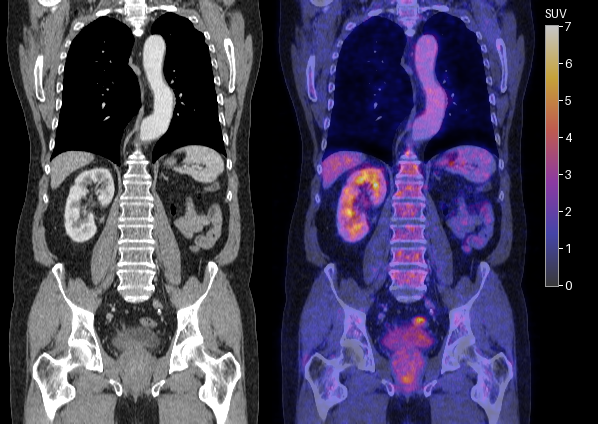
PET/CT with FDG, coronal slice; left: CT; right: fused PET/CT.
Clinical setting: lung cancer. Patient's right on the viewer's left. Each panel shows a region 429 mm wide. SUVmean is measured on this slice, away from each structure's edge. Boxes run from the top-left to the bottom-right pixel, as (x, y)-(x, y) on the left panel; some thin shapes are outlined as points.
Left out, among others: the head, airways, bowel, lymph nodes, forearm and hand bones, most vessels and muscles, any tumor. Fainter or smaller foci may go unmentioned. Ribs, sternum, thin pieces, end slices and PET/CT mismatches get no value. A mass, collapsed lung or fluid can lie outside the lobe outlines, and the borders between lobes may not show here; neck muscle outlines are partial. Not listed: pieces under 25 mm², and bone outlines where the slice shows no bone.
The plane lies in the back part of the trunk.
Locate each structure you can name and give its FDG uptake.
Structures:
Left adrenal gland: (161, 174)-(166, 179)
Urinary bladder: (112, 328)-(158, 352); peak SUV 4.1 in this picture
Right kidney: (65, 169)-(114, 241); SUVmean about 3.8, above the liver
Liver: (51, 152)-(93, 187); SUVmean about 2.8
Left lower lobe: (152, 54)-(224, 162) and (179, 49)-(187, 50); SUVmean about 0.5, well below the liver
Right lower lobe: (51, 68)-(139, 164); SUVmean about 0.6, well below the liver
Left upper lobe: (151, 13)-(212, 78); SUVmean about 0.6, well below the liver
Right upper lobe: (64, 17)-(132, 80); SUVmean about 0.7, well below the liver
Spleen: (174, 146)-(222, 183); SUVmean about 2.0, below the liver
Stomach: (167, 159)-(173, 164)
Aorta: (140, 36)-(172, 140); SUVmean about 2.4, similar to the liver
Left iliac vein: (156, 300)-(160, 305)
Portal and splenic vein: (195, 167)-(201, 170)
Left gluteus medius: (206, 272)-(238, 348); SUVmean about 1.1
Right gluteus medius: (28, 274)-(58, 359); SUVmean about 1.1
Left gluteus minimus: (197, 306)-(218, 352); SUVmean about 1.2
Right gluteus minimus: (47, 304)-(71, 354); SUVmean about 1.3
Left iliopsoas: outline (156, 199) (161, 204) (161, 209) (174, 238) (175, 249) (177, 250) (178, 277) (175, 286) (180, 289) (189, 278) (206, 276) (207, 282) (203, 290) (192, 297) (183, 307) (176, 305) (170, 285) (162, 275) (157, 252) (158, 240) (154, 234) (156, 222) (154, 204); SUVmean about 1.1
Right iliopsoas: outline (114, 201) (116, 203) (116, 220) (114, 221) (114, 226) (116, 227) (114, 249) (116, 252) (114, 253) (112, 275) (111, 279) (100, 287) (99, 299) (95, 307) (87, 309) (70, 297) (68, 294) (68, 281) (81, 280) (87, 287) (98, 286) (92, 273) (94, 250) (96, 240) (103, 230); SUVmean about 1.0
Left ilium and acetabulum: outline (209, 261) (212, 261) (216, 266) (216, 273) (210, 283) (210, 288) (196, 310) (196, 324) (202, 342) (197, 346) (190, 346) (184, 351) (187, 367) (174, 370) (169, 374) (170, 356) (176, 332) (178, 331) (176, 313) (180, 308) (191, 304) (205, 292) (209, 282); SUVmean about 1.5
Left inferior pubic (ischiopubic) ramus and ischium: (151, 379)-(164, 397); SUVmean about 1.7
Right ilium and acetabulum: outline (56, 263) (61, 263) (62, 282) (66, 294) (76, 304) (92, 313) (92, 329) (100, 353) (102, 370) (93, 370) (86, 367) (85, 362) (89, 359) (89, 355) (80, 346) (71, 346) (68, 342) (72, 329) (73, 313) (54, 275) (53, 268); SUVmean about 1.5
Right inferior pubic (ischiopubic) ramus and ischium: (109, 379)-(121, 395)
Sacrum: (124, 295)-(147, 301)
Left femur: (181, 341)-(240, 423); SUVmean about 1.2
Right femur: (33, 341)-(91, 421); SUVmean about 1.1
Right humerus: (38, 0)-(60, 7)
Left scapula: (223, 38)-(234, 91); SUVmean about 1.8
Right scapula: (34, 56)-(44, 100) and (51, 6)-(55, 10); SUVmean about 1.8
Vertebrae (parts of 11 levels): (118, 0)-(121, 3) and (124, 0)-(144, 5) and (125, 6)-(144, 20) and (131, 21)-(142, 33) and (136, 34)-(140, 35) and (129, 144)-(144, 158) and (124, 161)-(149, 177) and (120, 182)-(152, 200) and (118, 203)-(152, 220) and (117, 225)-(153, 243) and (117, 248)-(154, 265) and (117, 270)-(154, 288); SUVmean about 2.7
Right ribs: (96, 9)-(108, 16) and (73, 23)-(83, 29) and (65, 41)-(69, 46) and (60, 53)-(65, 59) and (58, 66)-(63, 74) and (56, 83)-(62, 93) and (56, 99)-(61, 110) and (52, 118)-(57, 128) and (49, 139)-(53, 149) and (45, 165)-(48, 173) and (43, 193)-(46, 202)
Left ribs: (161, 6)-(175, 10) and (189, 17)-(196, 22) and (204, 32)-(208, 38) and (209, 45)-(213, 52) and (211, 60)-(216, 68) and (213, 77)-(219, 85) and (217, 94)-(222, 104) and (219, 113)-(224, 125) and (223, 133)-(227, 145) and (227, 159)-(230, 170) and (227, 191)-(230, 198)
Increased uptake in or close to the right kidney lies at (73, 208)-(81, 217), (79, 225)-(88, 232) and (83, 171)-(106, 190); brightest of these: peak over SUV 7, where the scale ends.
Further areas of uptake in the abdomen or pelvis: (144, 317)-(151, 322) and (132, 377)-(135, 382); highest among them: peak SUV 6.0 in this picture.